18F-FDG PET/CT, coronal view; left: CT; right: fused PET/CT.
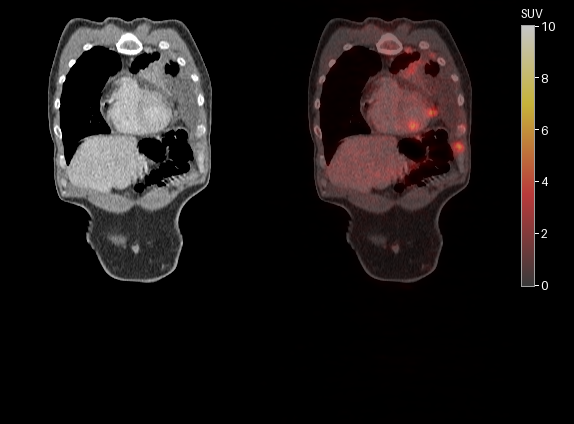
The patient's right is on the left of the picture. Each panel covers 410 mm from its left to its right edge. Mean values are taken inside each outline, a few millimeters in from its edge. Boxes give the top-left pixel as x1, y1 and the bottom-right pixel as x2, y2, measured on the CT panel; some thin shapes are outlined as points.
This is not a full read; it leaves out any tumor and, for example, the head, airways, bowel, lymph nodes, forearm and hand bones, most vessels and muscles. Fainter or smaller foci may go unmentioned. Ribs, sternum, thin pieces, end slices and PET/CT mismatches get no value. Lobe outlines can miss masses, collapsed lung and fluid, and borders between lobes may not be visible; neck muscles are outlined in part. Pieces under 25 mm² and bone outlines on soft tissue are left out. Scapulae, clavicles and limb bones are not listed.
The plane lies in the front part of the trunk.
On this slice:
Liver: x1=68 y1=137 x2=144 y2=190; mean SUV 1.4
Lower lobe of the right lung: x1=65 y1=144 x2=76 y2=162
Middle lobe of the right lung: x1=60 y1=90 x2=109 y2=147; mean SUV 0.2, well below the liver
Upper lobe of the left lung: x1=130 y1=54 x2=158 y2=74 and x1=165 y1=66 x2=176 y2=74
Upper lobe of the right lung: x1=62 y1=47 x2=120 y2=98; mean SUV 0.3, well below the liver
Stomach with its contents: x1=137 y1=139 x2=165 y2=160; mean SUV 0.2, well below the liver
Heart muscle: x1=137 y1=92 x2=171 y2=132; mean SUV 1.6, similar to the liver
Left ventricle: x1=145 y1=98 x2=165 y2=127; mean SUV 1.7, above the liver
Right ventricle: x1=108 y1=79 x2=150 y2=136; mean SUV 1.2, similar to the liver
Sternum: x1=116 y1=34 x2=141 y2=53
Right ribs: x1=84 y1=45 x2=91 y2=50 and x1=69 y1=60 x2=75 y2=67 and x1=60 y1=77 x2=64 y2=83 and x1=55 y1=99 x2=59 y2=108 and x1=55 y1=128 x2=61 y2=138
Left ribs: x1=177 y1=58 x2=183 y2=65 and x1=191 y1=75 x2=196 y2=80 and x1=197 y1=96 x2=202 y2=106
Focal uptake in the lower chest or upper abdomen, left of the midline, at x1=196 y1=144 x2=201 y2=149: SUV up to 5.2 here. There is a focus of increased uptake in the chest, left of the midline, next to the upper lobe of the left lung (SUV up to 3.6 here), at x1=147 y1=62 x2=159 y2=72.